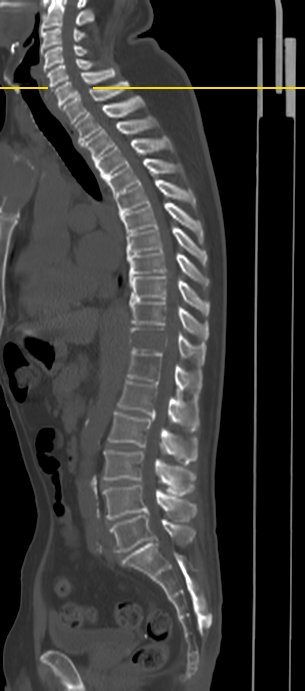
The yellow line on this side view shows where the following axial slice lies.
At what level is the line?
Level: C6.
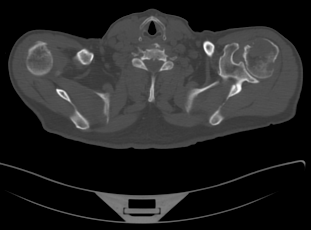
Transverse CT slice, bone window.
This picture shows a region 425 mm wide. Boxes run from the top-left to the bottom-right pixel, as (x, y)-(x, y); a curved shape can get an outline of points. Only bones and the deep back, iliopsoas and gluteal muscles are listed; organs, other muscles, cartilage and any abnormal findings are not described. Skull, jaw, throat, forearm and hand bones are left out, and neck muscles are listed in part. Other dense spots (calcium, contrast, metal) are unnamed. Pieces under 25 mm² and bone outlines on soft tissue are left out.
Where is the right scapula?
At (56, 86)-(108, 129) and (56, 64)-(64, 75).
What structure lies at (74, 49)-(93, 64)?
Right clavicle.
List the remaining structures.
Left scapula: outline (232, 43) (238, 45) (232, 54) (233, 60) (236, 63) (242, 61) (248, 72) (259, 81) (257, 83) (244, 81) (241, 90) (222, 105) (220, 112) (223, 118) (218, 123) (211, 124) (209, 117) (226, 99) (228, 88) (222, 85) (213, 87) (212, 90) (205, 90) (196, 94) (190, 104) (190, 96) (197, 88) (223, 80) (219, 73) (219, 59) (224, 53) (224, 48)
Right humerus: (26, 41)-(54, 76)
Left humerus: (243, 39)-(278, 78)
Left deep back muscles (part): (158, 72)-(174, 100)
Right deep back muscles (part): (127, 72)-(146, 100)
Left clavicle: (203, 40)-(214, 57)
C6 vertebra: (133, 49)-(176, 70) and (132, 52)-(137, 56)
Part of C7: (148, 78)-(154, 101) and (132, 58)-(139, 61)